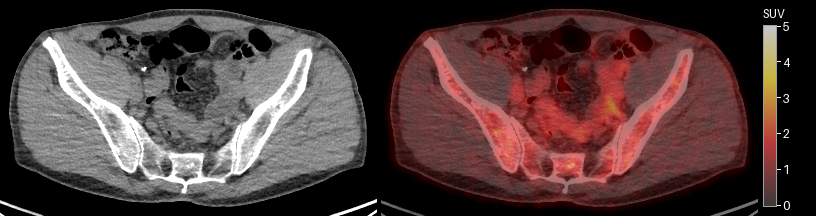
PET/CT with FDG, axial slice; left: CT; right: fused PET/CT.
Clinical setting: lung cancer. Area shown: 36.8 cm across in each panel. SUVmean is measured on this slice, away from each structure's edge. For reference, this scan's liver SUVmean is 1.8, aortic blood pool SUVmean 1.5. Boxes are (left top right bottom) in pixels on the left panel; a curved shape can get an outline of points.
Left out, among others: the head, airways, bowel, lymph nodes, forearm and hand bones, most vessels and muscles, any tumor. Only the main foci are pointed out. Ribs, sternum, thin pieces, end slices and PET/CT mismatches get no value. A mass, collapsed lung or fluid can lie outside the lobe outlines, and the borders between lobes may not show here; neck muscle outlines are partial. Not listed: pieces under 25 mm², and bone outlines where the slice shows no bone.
Pelvic level.
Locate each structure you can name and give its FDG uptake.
The left iliac artery is at (242 63 248 69). Right iliac artery: (132 75 139 84). Left iliac vein: (233 82 242 98). The right iliac vein is at (130 86 141 102). Left deep back muscles at (198 184 216 193). Right deep back muscles: (150 179 177 190). Left gluteus maximus outline 345,132 352,133 353,141 348,155 341,161 292,174 250,191 234,190 236,184 268,161: SUVmean about 0.6. The right gluteus maximus is at outline 41,138 100,160 137,182 140,188 124,188 45,162 30,144 30,140, SUVmean about 0.6. Left gluteus medius, (272 65 353 149), SUVmean about 0.6. The right gluteus medius is at (19 70 107 154), SUVmean about 0.6. Left gluteus minimus outline 317,57 326,58 331,66 316,96 298,114 282,120 285,112 304,92 312,63: SUVmean about 0.7. The right gluteus minimus is at outline 40,54 46,55 55,80 87,112 88,119 62,105 47,92 36,69, SUVmean about 0.7. Left iliopsoas, (241 38 307 102), SUVmean about 0.6. Right iliopsoas, (63 41 131 103), SUVmean about 0.5. Left ilium, outline 306,49 310,49 312,55 303,91 278,118 251,164 244,171 235,173 236,146 242,126 254,110 280,88 299,53, SUVmean about 1.6. Right ilium, outline 48,38 56,43 79,79 99,97 120,109 129,120 138,144 133,172 120,166 92,113 62,88 55,63 43,45, SUVmean about 1.6. Sacrum, outline 132,120 165,151 203,154 200,170 205,177 218,162 217,152 238,129 233,171 222,182 189,183 184,192 181,182 165,179 172,172 172,162 163,156 159,161 163,177 150,179 139,164 141,147, SUVmean about 1.6.